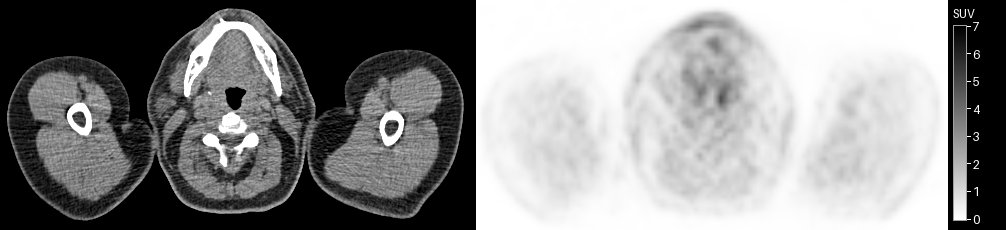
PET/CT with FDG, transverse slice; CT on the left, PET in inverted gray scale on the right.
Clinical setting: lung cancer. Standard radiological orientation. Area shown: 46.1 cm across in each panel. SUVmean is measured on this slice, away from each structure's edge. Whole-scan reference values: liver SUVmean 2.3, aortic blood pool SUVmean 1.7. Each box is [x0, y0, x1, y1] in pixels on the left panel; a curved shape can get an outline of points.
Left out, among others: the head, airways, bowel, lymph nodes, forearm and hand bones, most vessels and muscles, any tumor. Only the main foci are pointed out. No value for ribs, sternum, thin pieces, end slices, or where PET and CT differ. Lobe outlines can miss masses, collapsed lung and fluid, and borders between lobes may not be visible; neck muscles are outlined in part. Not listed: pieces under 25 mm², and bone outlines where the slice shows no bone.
Level of the upper cervical spine.
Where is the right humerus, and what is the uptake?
At [67, 102, 91, 135]; SUVmean 1.0.
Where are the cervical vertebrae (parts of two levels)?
At [222, 114, 240, 125] and [236, 123, 246, 131] and [204, 134, 216, 143] and [236, 134, 258, 148] and [208, 140, 226, 165].
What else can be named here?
Left humerus: [380, 110, 403, 145]; SUVmean 0.9
A focus of increased uptake lies at the level of the upper neck, near the midline, in front of the spine, at [218, 80, 229, 99]; peak SUV 3.8 in this picture. A focus of increased uptake lies at the level of the upper neck, over 4 cm in front of the spine, near the midline, at [213, 21, 233, 29]; peak SUV 3.7 in this picture. Focal uptake at the level of the upper neck, over 4 cm in front of the spine, near the midline, at [232, 39, 243, 51]: peak SUV 3.6 in this picture.